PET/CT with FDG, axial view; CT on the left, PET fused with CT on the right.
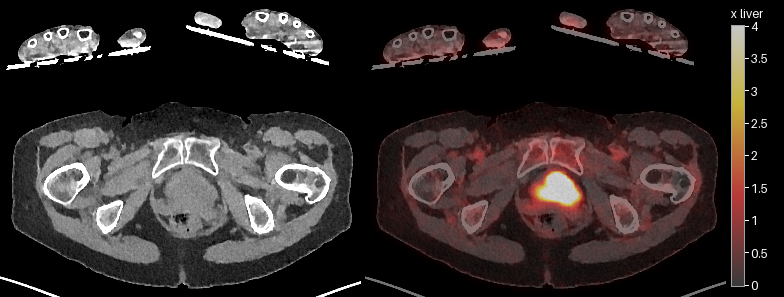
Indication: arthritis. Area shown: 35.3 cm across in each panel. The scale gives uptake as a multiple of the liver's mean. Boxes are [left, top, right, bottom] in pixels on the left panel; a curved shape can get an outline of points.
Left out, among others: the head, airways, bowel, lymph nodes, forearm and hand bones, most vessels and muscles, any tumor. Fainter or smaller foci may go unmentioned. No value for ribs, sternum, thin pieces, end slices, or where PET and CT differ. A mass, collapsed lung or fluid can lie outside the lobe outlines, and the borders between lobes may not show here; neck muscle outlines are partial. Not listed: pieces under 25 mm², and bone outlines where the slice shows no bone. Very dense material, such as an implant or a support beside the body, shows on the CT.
Pelvis.
[{"structure": "urinary bladder", "location": "[165, 167, 218, 202]", "uptake": "peak above 4 times the liver's mean, the top of the scale"}, {"structure": "left gluteus maximus", "location": "outline 317,207 322,208 322,214 316,224 279,251 245,260 213,261 209,257 209,250 215,245 265,238", "uptake": "mean uptake 0.2 times the liver's"}, {"structure": "right gluteus maximus", "location": "outline 47,205 83,222 99,235 145,242 157,255 154,260 136,261 92,248 58,231 47,215", "uptake": "mean uptake 0.2 times the liver's"}, {"structure": "left iliopsoas", "location": "[267, 153, 285, 167]"}, {"structure": "right iliopsoas", "location": "[83, 155, 97, 169]"}, {"structure": "left pubic bone", "location": "[185, 137, 219, 176]", "uptake": "mean uptake 0.9 times the liver's"}, {"structure": "left ischium", "location": "[244, 195, 273, 232]", "uptake": "mean uptake 0.4 times the liver's"}, {"structure": "right pubic bone", "location": "[151, 138, 183, 179]", "uptake": "mean uptake 0.7 times the liver's"}, {"structure": "right ischium", "location": "[96, 201, 123, 232]", "uptake": "mean uptake 0.5 times the liver's"}, {"structure": "left femur", "location": "[276, 163, 330, 202]", "uptake": "mean uptake 0.2 times the liver's"}, {"structure": "right femur", "location": "[42, 163, 89, 203]", "uptake": "mean uptake 0.3 times the liver's"}]